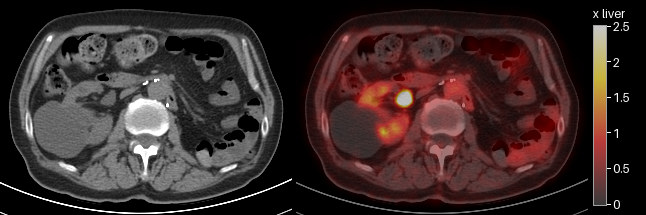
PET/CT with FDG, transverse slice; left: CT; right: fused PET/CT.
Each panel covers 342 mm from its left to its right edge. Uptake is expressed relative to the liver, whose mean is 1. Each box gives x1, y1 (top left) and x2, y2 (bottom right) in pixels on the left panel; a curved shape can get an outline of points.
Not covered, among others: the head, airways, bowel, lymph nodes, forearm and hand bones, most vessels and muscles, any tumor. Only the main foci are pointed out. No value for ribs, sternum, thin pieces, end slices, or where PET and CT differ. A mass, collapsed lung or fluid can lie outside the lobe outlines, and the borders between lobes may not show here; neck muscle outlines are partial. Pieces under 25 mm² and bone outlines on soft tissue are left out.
The slice passes through the abdomen.
| Structure | Location | Uptake |
|---|---|---|
| right kidney | x1=61 y1=81 x2=111 y2=144 | mean uptake 0.9 times the liver's |
| aorta | x1=147 y1=79 x2=168 y2=99 | mean uptake 0.9 times the liver's |
| inferior vena cava | x1=121 y1=88 x2=132 y2=95 | - |
| left deep back muscles | x1=151 y1=156 x2=207 y2=190 | mean uptake 0.2 times the liver's |
| right deep back muscles | x1=85 y1=154 x2=140 y2=187 | mean uptake 0.3 times the liver's |
| left psoas | x1=169 y1=124 x2=177 y2=142 | - |
| right psoas | x1=112 y1=119 x2=122 y2=140 | - |
| vertebrae (parts of two levels) | x1=129 y1=99 x2=159 y2=111 and x1=131 y1=125 x2=167 y2=135 and x1=134 y1=146 x2=156 y2=169 | - |
| right ribs | x1=26 y1=113 x2=31 y2=136 and x1=59 y1=163 x2=75 y2=171 | - |
| left ribs | x1=262 y1=118 x2=267 y2=135 and x1=221 y1=165 x2=235 y2=172 | - |
On PET there is increased uptake at x1=101 y1=92 x2=115 y2=105, in or next to the right kidney (peak above 2.5 times the liver's mean, the top of the scale).